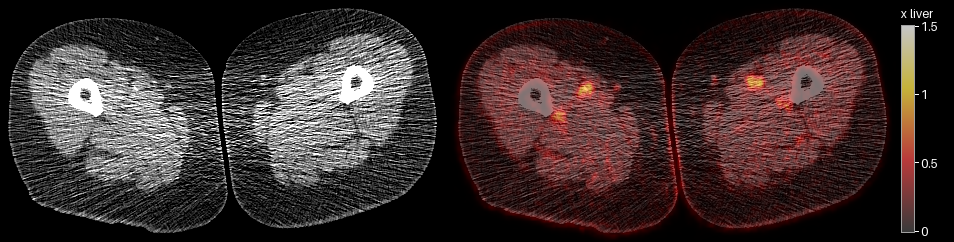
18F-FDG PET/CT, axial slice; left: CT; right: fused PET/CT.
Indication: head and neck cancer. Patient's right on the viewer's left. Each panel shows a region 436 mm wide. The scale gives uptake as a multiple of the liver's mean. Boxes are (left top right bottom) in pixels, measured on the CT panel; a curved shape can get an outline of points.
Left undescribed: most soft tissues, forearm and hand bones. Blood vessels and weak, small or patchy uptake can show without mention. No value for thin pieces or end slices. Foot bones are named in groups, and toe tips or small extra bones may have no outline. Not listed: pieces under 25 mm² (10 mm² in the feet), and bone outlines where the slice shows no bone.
Thigh level.
The left femur is at (339 65 374 103), mean uptake 0.1 times the liver's. Right femur (67 78 102 116): mean uptake 0.1 times the liver's.